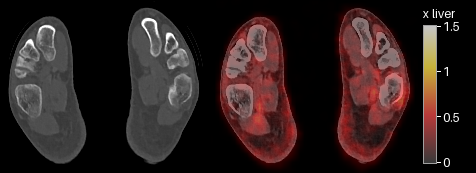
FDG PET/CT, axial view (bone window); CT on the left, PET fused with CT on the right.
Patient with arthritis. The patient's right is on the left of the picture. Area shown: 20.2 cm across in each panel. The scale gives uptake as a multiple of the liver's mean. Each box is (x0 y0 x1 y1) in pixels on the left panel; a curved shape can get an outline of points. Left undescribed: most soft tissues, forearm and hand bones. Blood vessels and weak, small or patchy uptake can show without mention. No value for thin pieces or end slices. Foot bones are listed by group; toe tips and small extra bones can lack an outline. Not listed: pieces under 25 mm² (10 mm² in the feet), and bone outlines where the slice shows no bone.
The slice passes through the ankles or feet.
The left metatarsal bones are at (142 16 189 69), mean uptake 0.1 times the liver's. Right metatarsal bones (16 24 55 70): mean uptake 0.1 times the liver's. Left tarsal bones, (168 67 192 105), mean uptake 0.1 times the liver's. The right tarsal bones are at (15 67 41 115), mean uptake 0.1 times the liver's.